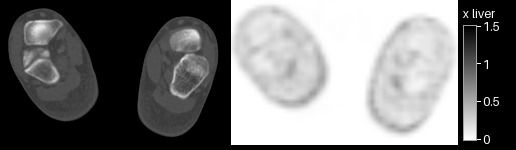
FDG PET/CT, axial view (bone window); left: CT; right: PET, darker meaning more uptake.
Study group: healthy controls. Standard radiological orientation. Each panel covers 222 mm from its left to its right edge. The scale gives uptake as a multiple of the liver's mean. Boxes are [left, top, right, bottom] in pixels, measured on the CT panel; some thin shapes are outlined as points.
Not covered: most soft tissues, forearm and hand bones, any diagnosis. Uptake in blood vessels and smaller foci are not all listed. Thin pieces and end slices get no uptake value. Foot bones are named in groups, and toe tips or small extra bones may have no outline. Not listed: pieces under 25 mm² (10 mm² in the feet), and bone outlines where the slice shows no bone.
Ankle or foot level.
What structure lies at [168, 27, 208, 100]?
Left tarsal bones, mean uptake 0.2 times the liver's.
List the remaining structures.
Right tarsal bones: [22, 19, 61, 84]; mean uptake 0.2 times the liver's